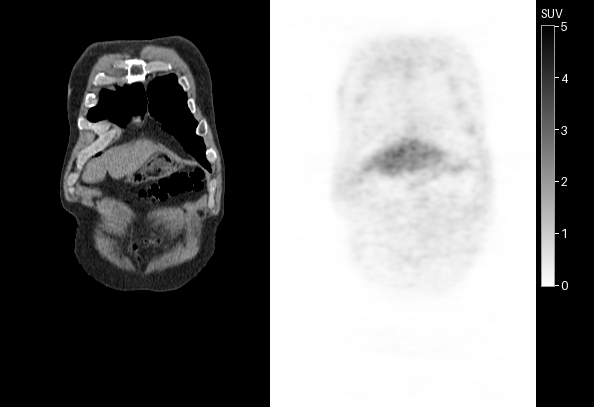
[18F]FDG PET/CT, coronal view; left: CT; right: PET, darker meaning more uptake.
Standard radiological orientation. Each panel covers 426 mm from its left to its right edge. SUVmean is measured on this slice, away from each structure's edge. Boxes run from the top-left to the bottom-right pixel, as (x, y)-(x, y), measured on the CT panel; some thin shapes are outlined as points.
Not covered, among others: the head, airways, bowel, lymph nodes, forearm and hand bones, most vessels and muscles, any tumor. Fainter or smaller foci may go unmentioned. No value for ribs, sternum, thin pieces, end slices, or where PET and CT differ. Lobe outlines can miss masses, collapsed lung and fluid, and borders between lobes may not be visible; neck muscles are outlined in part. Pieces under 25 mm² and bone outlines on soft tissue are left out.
The plane lies in the front part of the trunk.
On this slice:
Liver: (82, 141)-(161, 181); SUVmean about 2.0
Right middle lobe: (87, 101)-(145, 127)
Left upper lobe: (146, 75)-(209, 168); SUVmean about 0.3
Right upper lobe: (99, 84)-(145, 108)
Stomach: (126, 152)-(181, 185); SUVmean about 1.3
Sternum: (127, 58)-(146, 83)
Right ribs: (84, 94)-(92, 104) and (78, 120)-(79, 125)
Left ribs: (181, 77)-(189, 89) and (188, 99)-(194, 112) and (198, 120)-(206, 134) and (207, 148)-(215, 157)